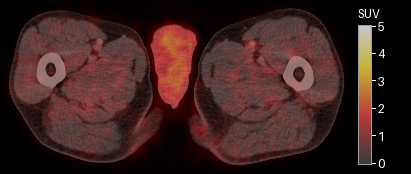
PET/CT with FDG, transverse slice; fused image.
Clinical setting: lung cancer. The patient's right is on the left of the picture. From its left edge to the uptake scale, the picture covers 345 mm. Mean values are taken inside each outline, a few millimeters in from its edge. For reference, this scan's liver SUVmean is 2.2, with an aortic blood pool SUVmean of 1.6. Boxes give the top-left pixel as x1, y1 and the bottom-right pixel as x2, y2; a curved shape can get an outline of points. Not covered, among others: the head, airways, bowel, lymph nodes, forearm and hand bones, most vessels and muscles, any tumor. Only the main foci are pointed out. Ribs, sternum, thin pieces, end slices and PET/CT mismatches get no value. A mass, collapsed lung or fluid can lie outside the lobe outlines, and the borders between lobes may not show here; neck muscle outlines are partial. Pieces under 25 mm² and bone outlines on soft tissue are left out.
Level of the upper thighs, below the pelvic bones.
On this slice:
- Left gluteus maximus: x1=233 y1=101 x2=309 y2=151; SUVmean 0.5
- Right gluteus maximus: x1=48 y1=101 x2=115 y2=148; SUVmean 0.5
- Left femur: x1=283 y1=56 x2=313 y2=90; SUVmean 0.5
- Right femur: x1=37 y1=52 x2=65 y2=86; SUVmean 0.5